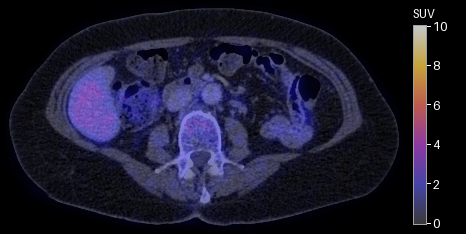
[18F]FDG PET/CT, axial view; PET fused with CT.
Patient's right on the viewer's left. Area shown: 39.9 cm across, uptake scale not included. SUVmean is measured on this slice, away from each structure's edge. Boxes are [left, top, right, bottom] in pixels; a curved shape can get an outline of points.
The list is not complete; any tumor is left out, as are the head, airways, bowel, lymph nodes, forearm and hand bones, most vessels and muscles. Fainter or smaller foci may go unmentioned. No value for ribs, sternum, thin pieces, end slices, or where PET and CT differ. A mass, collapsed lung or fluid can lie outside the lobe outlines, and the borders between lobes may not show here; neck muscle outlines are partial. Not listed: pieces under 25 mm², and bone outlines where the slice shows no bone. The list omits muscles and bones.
The slice passes through the abdomen.
The liver is at [68, 65, 120, 140], SUVmean about 2.5. Aorta [202, 84, 221, 103]: SUVmean about 1.6. The inferior vena cava is at [165, 91, 190, 110], SUVmean about 1.5.